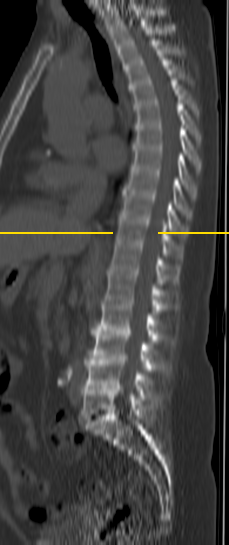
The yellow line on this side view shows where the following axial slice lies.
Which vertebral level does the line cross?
Level: T11.
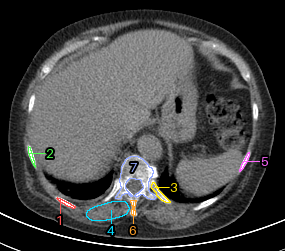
Axial CT, soft-tissue window.
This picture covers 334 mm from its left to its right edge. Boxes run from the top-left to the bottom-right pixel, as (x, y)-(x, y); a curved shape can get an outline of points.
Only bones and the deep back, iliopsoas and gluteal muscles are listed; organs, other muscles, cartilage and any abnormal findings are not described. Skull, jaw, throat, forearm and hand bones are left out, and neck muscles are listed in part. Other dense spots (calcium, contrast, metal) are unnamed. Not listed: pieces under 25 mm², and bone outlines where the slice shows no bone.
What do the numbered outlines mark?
1: right rib 10
2: right rib 9
3: left rib 11
4: right paraspinal muscles
5: left rib 9
6: T10
7: T11
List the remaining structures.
Left rib 8: (253, 104)-(257, 119)
Left rib 10: (194, 198)-(216, 209)
Right rib 8: (29, 96)-(33, 111)
Right rib 11: (105, 183)-(118, 199)
Left paraspinal muscles: (138, 201)-(183, 223)